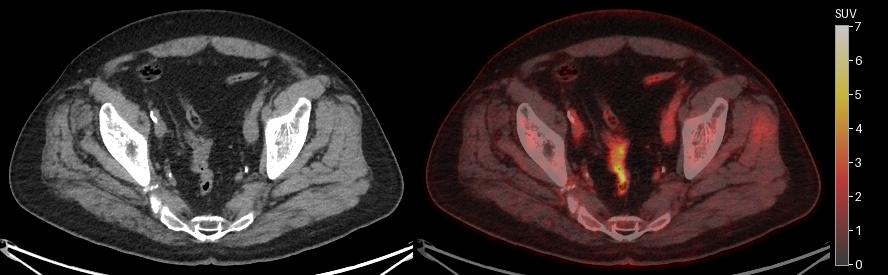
[18F]FDG PET/CT, transverse slice; CT on the left, PET fused with CT on the right.
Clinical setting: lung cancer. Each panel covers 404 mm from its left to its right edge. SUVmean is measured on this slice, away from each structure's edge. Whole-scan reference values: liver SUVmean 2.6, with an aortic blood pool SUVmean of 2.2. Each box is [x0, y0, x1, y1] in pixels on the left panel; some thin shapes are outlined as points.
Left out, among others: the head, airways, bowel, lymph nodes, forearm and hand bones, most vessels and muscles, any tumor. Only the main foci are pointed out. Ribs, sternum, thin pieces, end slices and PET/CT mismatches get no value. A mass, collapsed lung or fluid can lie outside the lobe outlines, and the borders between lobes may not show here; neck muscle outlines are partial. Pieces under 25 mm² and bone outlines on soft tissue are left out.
The slice passes through the pelvis.
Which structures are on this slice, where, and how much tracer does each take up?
Left external iliac artery at [252, 94, 263, 111]. Right external iliac artery: [150, 109, 158, 121]. The left external iliac vein is at [243, 108, 257, 142], SUVmean about 2.1, below the liver. Right external iliac vein at [154, 118, 165, 137]. The left gluteus maximus is at [246, 184, 362, 241], SUVmean about 0.8. The right gluteus maximus is at outline 56,181 86,184 128,204 161,224 168,234 166,239 152,239 109,222 57,195 52,188, SUVmean about 0.7. Left gluteus medius, [281, 108, 363, 193], SUVmean about 1.1. Right gluteus medius [44, 112, 99, 180]: SUVmean about 0.7. Left gluteus minimus, outline 320,103 327,103 332,108 326,139 303,165 293,168 312,137, SUVmean about 0.9. Right gluteus minimus, outline 78,104 88,108 95,138 122,166 127,177 103,167 81,146 72,125 72,110, SUVmean about 0.8. The left iliopsoas is at [265, 78, 321, 119], SUVmean about 0.7. Right iliopsoas [92, 84, 148, 134]: SUVmean about 0.6. The left ilium is at [266, 98, 310, 178], SUVmean about 1.3. Right ilium [99, 104, 154, 190] and [151, 196, 159, 211]: SUVmean about 1.1. The sacrum is at [161, 207, 252, 239], SUVmean about 1.2.
There is increased uptake outside the named organs at [197, 163, 207, 184] (peak SUV 5.9 in this picture). Uptake is also increased at [202, 147, 206, 154] (peak SUV 4.7 in this picture).